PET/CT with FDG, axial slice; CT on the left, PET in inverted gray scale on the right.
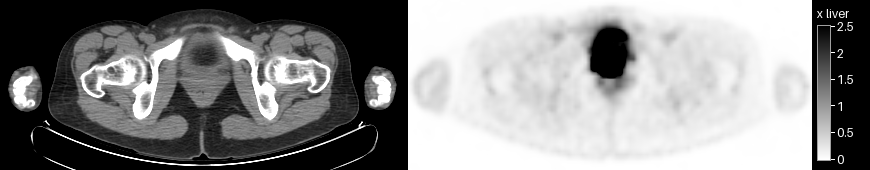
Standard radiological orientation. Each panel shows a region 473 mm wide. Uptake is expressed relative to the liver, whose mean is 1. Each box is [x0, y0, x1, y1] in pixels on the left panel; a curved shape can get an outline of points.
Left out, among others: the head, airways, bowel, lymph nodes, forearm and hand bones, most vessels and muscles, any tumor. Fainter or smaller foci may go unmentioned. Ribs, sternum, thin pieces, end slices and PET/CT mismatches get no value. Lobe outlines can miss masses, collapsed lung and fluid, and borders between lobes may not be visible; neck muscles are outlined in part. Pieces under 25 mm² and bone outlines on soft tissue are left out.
Pelvic level.
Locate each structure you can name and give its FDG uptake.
| Structure | Location | Uptake |
|---|---|---|
| urinary bladder | [179, 35, 229, 75] | peak above 2.5 times the liver's mean, the top of the scale |
| left femoral artery | [261, 33, 268, 40] | - |
| right femoral artery | [139, 32, 145, 39] | - |
| left femoral vein | [252, 35, 262, 44] | - |
| right femoral vein | [145, 35, 155, 43] | - |
| left gluteus maximus | [223, 95, 328, 139] | mean uptake 0.2 times the liver's |
| right gluteus maximus | [81, 98, 185, 138] | mean uptake 0.2 times the liver's |
| left iliopsoas | [270, 33, 294, 53] | mean uptake 0.3 times the liver's |
| right iliopsoas | [117, 33, 138, 49] | mean uptake 0.3 times the liver's |
| left acetabulum, superior pubic ramus and ischium | outline 223,38 252,51 256,56 258,82 269,83 275,90 273,97 277,110 271,119 260,111 250,64 244,59 233,59 | mean uptake 0.5 times the liver's |
| right acetabulum, superior pubic ramus and ischium | outline 178,40 181,42 175,57 165,58 158,65 149,113 143,118 137,118 133,111 134,89 151,82 152,70 148,58 | mean uptake 0.5 times the liver's |
| left femur | [264, 55, 329, 92] | mean uptake 0.3 times the liver's |
| right femur | [81, 55, 146, 97] | mean uptake 0.3 times the liver's |